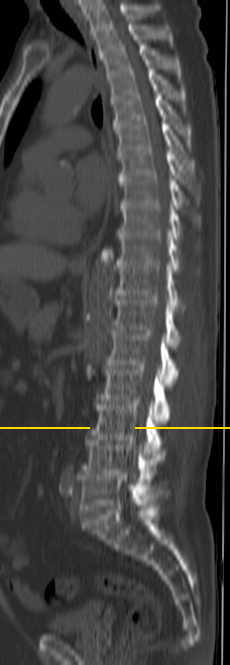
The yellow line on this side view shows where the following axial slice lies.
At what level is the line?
The line runs through the body of L3.
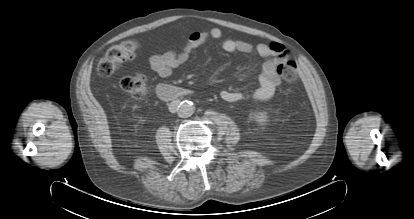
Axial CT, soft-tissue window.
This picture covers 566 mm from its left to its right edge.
Cross-sectional areas at the third lumbar vertebra:
Visceral fat: 315 cm²
Skeletal muscle: 185 cm², mean density -12 HU
Subcutaneous fat: 139 cm², mean density -106 HU